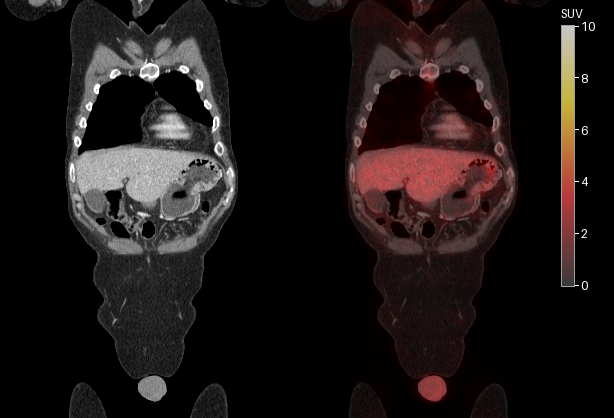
PET/CT with FDG, coronal slice; left: CT; right: fused PET/CT.
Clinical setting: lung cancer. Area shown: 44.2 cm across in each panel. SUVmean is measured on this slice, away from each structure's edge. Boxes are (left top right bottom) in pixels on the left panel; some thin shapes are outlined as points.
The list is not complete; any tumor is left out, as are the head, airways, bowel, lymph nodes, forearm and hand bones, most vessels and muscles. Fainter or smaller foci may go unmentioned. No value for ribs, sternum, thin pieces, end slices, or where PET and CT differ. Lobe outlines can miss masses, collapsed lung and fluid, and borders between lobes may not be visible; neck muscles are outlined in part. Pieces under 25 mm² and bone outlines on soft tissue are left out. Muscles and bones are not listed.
The plane lies in the front part of the trunk.
Structures:
- Gallbladder: (84 189 104 211); SUVmean 1.2
- Liver: (76 148 195 201); SUVmean 2.6
- Right middle lobe: (79 102 143 150); SUVmean 0.5
- Left upper lobe: (154 73 210 125); SUVmean 0.4
- Right upper lobe: (97 77 153 108); SUVmean 0.4
- Stomach: (159 156 219 216) and (145 201 155 205); SUVmean 1.4
- Right ventricle: (153 111 191 136); SUVmean 1.5